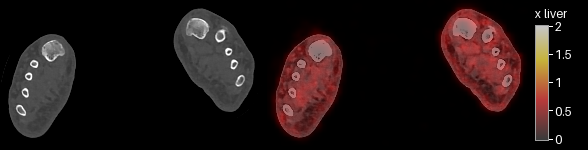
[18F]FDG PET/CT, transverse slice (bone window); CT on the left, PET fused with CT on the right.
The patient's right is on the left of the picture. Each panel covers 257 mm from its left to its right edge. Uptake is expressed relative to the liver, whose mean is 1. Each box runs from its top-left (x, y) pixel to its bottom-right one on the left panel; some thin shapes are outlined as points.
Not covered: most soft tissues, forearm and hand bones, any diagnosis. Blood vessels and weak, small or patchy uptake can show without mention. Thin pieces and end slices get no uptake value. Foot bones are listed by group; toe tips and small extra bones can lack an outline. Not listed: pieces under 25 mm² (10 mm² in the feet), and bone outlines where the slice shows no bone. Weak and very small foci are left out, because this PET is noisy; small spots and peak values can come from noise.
Ankle or foot level.
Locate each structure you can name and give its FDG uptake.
[{"structure": "left metatarsal bones", "location": "(186, 16) to (209, 40) and (216, 27) to (225, 42) and (236, 75) to (245, 86) and (231, 58) to (238, 69) and (225, 47) to (232, 55)", "uptake": "mean uptake 0.2 times the liver's"}, {"structure": "right metatarsal bones", "location": "(42, 40) to (64, 63) and (16, 104) to (26, 115) and (25, 70) to (32, 82) and (30, 59) to (38, 68) and (22, 87) to (29, 98)", "uptake": "mean uptake 0.2 times the liver's"}]